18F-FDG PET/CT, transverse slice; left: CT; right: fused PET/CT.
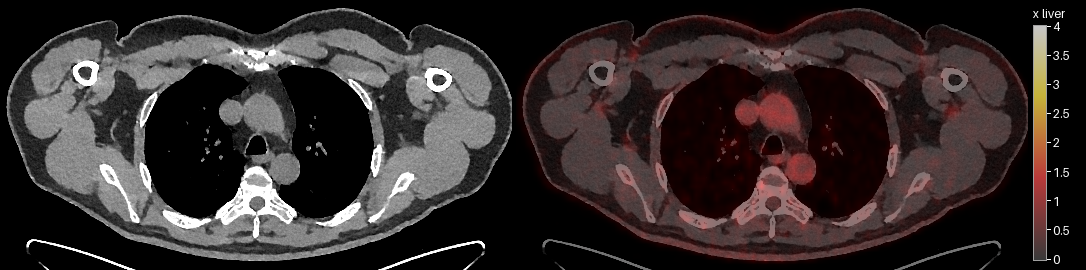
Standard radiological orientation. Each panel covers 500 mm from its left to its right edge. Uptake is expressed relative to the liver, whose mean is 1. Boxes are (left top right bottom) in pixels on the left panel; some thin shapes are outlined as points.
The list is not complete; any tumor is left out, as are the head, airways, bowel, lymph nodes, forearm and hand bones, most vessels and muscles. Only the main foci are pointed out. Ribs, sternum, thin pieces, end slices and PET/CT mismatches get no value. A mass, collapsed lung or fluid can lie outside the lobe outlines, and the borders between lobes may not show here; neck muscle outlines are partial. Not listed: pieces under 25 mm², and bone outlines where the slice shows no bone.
Chest.
| Structure | Location | Uptake |
|---|---|---|
| left lower lobe | (281 175 361 217) | mean uptake 0.2 times the liver's |
| left upper lobe | (279 65 374 187) | mean uptake 0.2 times the liver's |
| right upper lobe | (144 63 246 216) | mean uptake 0.2 times the liver's |
| aorta | (245 94 283 131) and (270 154 300 183) | mean uptake 0.9 times the liver's |
| left deep back muscles | (261 216 297 237) | mean uptake 0.3 times the liver's |
| right deep back muscles | (215 216 251 235) | mean uptake 0.4 times the liver's |
| left humerus | (425 68 452 90) | mean uptake 0.1 times the liver's |
| right humerus | (72 59 97 85) | mean uptake 0.1 times the liver's |
| left scapula | outline 405,172 413,175 409,187 394,194 378,219 371,220 373,215 378,214 385,207 399,177 | - |
| right scapula | outline 101,165 109,166 114,171 137,220 130,217 129,208 120,189 104,179 100,170 | - |
| sternum | (241 50 272 69) | - |
| vertebrae (parts of two levels) | (253 168 266 174) and outline 244,177 255,184 271,181 269,200 291,215 291,220 284,222 271,213 244,213 231,222 222,223 227,212 242,202 241,181 and (253 218 258 237) | mean uptake 0.5 times the liver's |
| right ribs | (140 92 156 126) and (140 163 150 191) and outline 238,190 241,193 240,200 220,218 213,218 191,228 177,225 163,214 163,210 166,210 200,223 201,219 212,216 230,202 | - |
| left ribs | (349 79 371 109) and (371 144 380 175) and (272 190 295 217) and outline 355,203 359,203 359,208 348,219 336,225 320,225 318,223 333,221 341,210 | - |